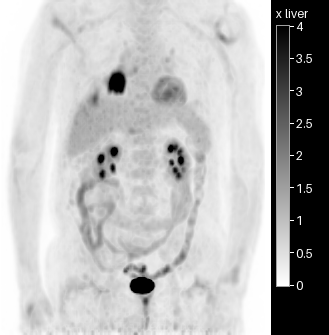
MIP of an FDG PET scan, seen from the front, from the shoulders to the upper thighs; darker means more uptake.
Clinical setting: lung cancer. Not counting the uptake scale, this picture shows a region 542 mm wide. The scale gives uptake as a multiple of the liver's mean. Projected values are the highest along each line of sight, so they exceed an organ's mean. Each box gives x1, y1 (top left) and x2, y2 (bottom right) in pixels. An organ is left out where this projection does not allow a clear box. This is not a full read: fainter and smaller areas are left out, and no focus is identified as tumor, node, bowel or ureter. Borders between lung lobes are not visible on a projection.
Organs that stand out:
Heart: x1=120 y1=67 x2=186 y2=110; peak uptake 2.5 times the liver's mean
Liver: x1=64 y1=93 x2=190 y2=160; projected value about 1.1 x the liver's mean
Spleen: x1=163 y1=99 x2=209 y2=155; projected value about 1.0 x the liver's mean
Left kidney: x1=158 y1=134 x2=189 y2=185; peak over 4 x liver, where the scale ends
Right kidney: x1=86 y1=142 x2=122 y2=185; peak over 4 x liver, where the scale ends
Urinary bladder: x1=126 y1=277 x2=155 y2=295; peak over 4 x liver, where the scale ends
An area of increased uptake lies in the right lung field, in or next to the right lower lobe, covering x1=104 y1=64 x2=127 y2=95; peak over 4 x liver, where the scale ends. Focal uptake in the lower chest or upper abdomen, right of the midline, at x1=91 y1=89 x2=100 y2=105: peak uptake 2.6 times the liver's mean. There is a focus of increased uptake in the left arm or shoulder (peak uptake 2.0 times the liver's mean), at x1=217 y1=32 x2=227 y2=43.
Further increased uptake at x1=78 y1=184 x2=85 y2=203, x1=142 y1=297 x2=148 y2=305, x1=162 y1=267 x2=169 y2=275, x1=139 y1=264 x2=146 y2=274, x1=123 y1=267 x2=129 y2=273 and x1=137 y1=267 x2=140 y2=273 (highest among them: peak uptake 3.4 times the liver's mean) lies outside the named organs, though on this projection it may overlap them.